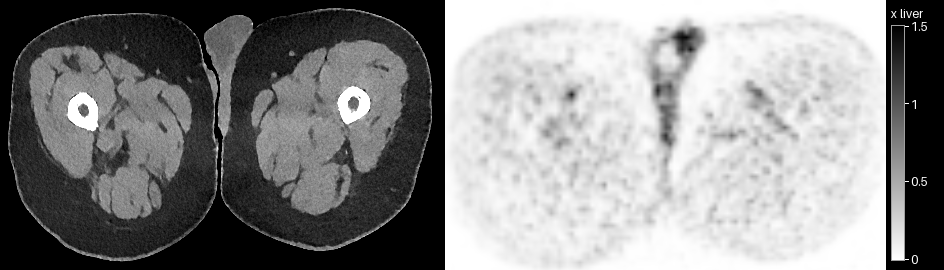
FDG PET/CT, transverse slice; left: CT; right: PET, darker meaning more uptake.
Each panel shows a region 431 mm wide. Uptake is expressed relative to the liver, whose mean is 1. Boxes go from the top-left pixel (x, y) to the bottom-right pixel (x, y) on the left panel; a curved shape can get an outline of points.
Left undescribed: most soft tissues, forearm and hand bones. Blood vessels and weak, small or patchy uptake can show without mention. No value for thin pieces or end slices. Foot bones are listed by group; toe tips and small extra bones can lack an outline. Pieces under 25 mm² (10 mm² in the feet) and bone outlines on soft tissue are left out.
Thighs.
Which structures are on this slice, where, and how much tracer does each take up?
[{"structure": "left femur", "location": "(338, 85) to (370, 122)", "uptake": "mean uptake 0.2 times the liver's"}, {"structure": "right femur", "location": "(67, 91) to (98, 130)", "uptake": "mean uptake 0.2 times the liver's"}]
Focal uptake between the thighs, at (227, 29) to (252, 54): peak above 1.5 times the liver's mean, the top of the scale.